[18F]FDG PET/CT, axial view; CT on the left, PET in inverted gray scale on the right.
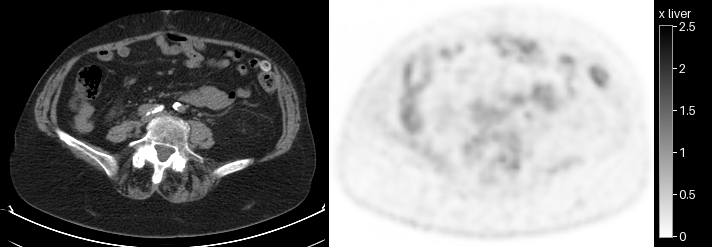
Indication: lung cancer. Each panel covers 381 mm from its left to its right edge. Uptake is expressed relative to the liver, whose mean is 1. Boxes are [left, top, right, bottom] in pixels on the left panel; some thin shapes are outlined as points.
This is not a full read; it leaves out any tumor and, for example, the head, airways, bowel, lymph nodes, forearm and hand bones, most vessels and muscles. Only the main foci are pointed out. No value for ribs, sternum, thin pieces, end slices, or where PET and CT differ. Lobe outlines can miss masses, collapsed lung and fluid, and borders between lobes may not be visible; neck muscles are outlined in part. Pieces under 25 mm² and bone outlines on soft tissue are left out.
Level of the iliac crests.
Structures:
Left common iliac artery: [174, 103, 184, 112]
Right iliac artery: [138, 104, 162, 114]
Left iliac vein: [156, 112, 168, 116]
Right iliac vein: [141, 115, 150, 123]
Left deep back muscles: [164, 173, 210, 202]; mean uptake 0.3 times the liver's
Right deep back muscles: [118, 164, 151, 198]; mean uptake 0.2 times the liver's
Right gluteus medius: outline 66,147 77,149 88,155 100,168 95,169 73,156
Left psoas: [191, 122, 211, 148]; mean uptake 0.3 times the liver's
Right psoas: [107, 121, 137, 142]; mean uptake 0.3 times the liver's
Left ilium: [214, 160, 250, 176]
Right ilium: outline 57,130 110,156 115,163 114,173 109,175 94,158 61,139
Vertebra: [129, 118, 202, 182]; mean uptake 0.6 times the liver's